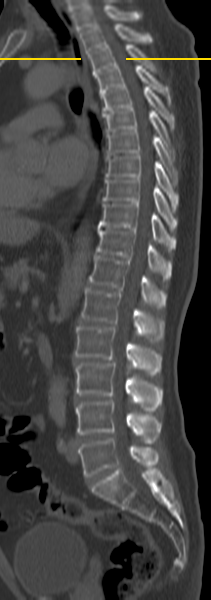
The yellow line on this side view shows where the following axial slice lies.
The slice is at T3.
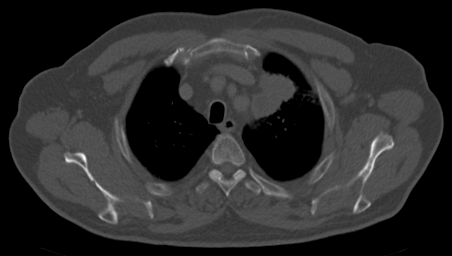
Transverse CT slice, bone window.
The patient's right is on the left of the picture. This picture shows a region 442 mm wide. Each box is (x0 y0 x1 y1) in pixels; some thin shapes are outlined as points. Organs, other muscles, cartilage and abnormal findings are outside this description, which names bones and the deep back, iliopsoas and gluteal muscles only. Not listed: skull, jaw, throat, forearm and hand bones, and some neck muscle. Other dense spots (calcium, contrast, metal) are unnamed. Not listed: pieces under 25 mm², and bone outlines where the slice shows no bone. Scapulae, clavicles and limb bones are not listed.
T3 vertebra at (212 135 245 165) and (209 175 242 194). The part of T4 is at (246 181 260 192) and (233 170 245 177) and (209 170 222 175) and (196 183 206 191). Left 2nd rib at (317 82 334 125). Left 3rd rib at (309 155 331 183). The left 4th rib is at outline 249,169 266,181 285,190 288,195 284,197 265,192 251,175. Right 1st rib at (164 53 178 65). Right 2nd rib: (115 119 131 162). Right 3rd rib at (147 184 171 195). The sternum is at (189 38 243 59). Left deep back muscles: (232 186 265 208). Right deep back muscles: (187 186 222 211).